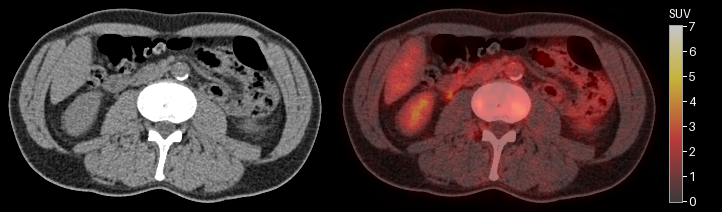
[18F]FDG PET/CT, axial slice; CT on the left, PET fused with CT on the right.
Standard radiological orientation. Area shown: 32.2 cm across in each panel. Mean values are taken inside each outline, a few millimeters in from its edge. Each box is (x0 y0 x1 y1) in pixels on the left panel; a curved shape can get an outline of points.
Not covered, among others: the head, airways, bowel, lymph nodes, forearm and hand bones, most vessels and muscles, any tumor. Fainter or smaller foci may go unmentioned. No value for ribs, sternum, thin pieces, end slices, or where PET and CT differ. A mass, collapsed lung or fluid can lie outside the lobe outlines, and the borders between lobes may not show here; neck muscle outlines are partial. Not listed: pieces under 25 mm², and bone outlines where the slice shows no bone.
Abdominal level.
[{"structure": "left kidney", "location": "(244 122 255 130)"}, {"structure": "right kidney", "location": "(64 91 100 133)", "uptake": "SUVmean 2.8"}, {"structure": "liver", "location": "(50 36 91 103)", "uptake": "SUVmean 2.1"}, {"structure": "aorta", "location": "(170 62 189 80)", "uptake": "SUVmean 2.0"}, {"structure": "inferior vena cava", "location": "(141 73 160 81)"}, {"structure": "left deep back muscles", "location": "(169 142 238 187)", "uptake": "SUVmean 0.7"}, {"structure": "right deep back muscles", "location": "(89 141 155 183)", "uptake": "SUVmean 0.7"}, {"structure": "left psoas", "location": "(195 93 225 135)", "uptake": "SUVmean 0.9"}, {"structure": "right psoas", "location": "(103 91 137 132)", "uptake": "SUVmean 0.9"}, {"structure": "vertebra", "location": "(138 84 195 123) and outline 150,131 155,131 164,141 170,134 180,131 180,140 172,141 166,150 162,167 163,178 160,180 155,177 159,163 159,145 157,141 149,140", "uptake": "SUVmean 2.4"}]